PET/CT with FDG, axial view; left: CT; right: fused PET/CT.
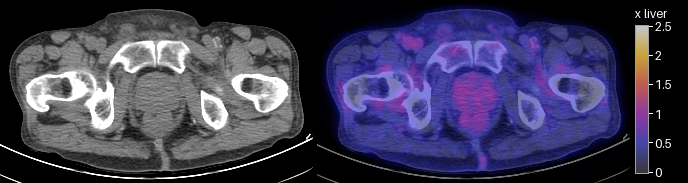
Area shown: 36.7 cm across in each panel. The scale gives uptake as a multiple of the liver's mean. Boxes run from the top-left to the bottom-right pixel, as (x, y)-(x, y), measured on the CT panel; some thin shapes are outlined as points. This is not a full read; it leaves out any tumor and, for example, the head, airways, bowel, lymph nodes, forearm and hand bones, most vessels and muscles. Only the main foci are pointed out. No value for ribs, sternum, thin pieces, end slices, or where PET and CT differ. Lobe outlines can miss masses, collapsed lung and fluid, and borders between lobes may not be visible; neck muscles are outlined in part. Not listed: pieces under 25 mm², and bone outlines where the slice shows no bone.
Pelvis.
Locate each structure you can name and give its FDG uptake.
Left femoral artery: (213, 38)-(219, 44). The right femoral artery is at (86, 36)-(95, 48). The left femoral vein is at (203, 36)-(212, 48). The right femoral vein is at (95, 38)-(105, 49). The left gluteus maximus is at (174, 112)-(290, 158), mean uptake 0.3 times the liver's. Right gluteus maximus, (29, 119)-(145, 158), mean uptake 0.4 times the liver's. Left iliopsoas, (228, 42)-(253, 67), mean uptake 0.4 times the liver's. The right iliopsoas is at (62, 41)-(85, 64), mean uptake 0.4 times the liver's. The left pubic bone is at (157, 41)-(188, 72), mean uptake 0.6 times the liver's. Left ischium, (200, 91)-(227, 129), mean uptake 0.4 times the liver's. Right pubic bone, (110, 41)-(154, 72), mean uptake 0.7 times the liver's. Right ischium (85, 82)-(113, 129): mean uptake 0.4 times the liver's. The left femur is at (230, 73)-(287, 112), mean uptake 0.3 times the liver's. Right femur, (26, 69)-(98, 111), mean uptake 0.4 times the liver's.